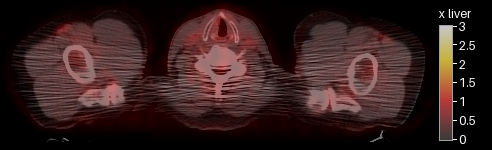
PET/CT with FDG, axial slice; fused image.
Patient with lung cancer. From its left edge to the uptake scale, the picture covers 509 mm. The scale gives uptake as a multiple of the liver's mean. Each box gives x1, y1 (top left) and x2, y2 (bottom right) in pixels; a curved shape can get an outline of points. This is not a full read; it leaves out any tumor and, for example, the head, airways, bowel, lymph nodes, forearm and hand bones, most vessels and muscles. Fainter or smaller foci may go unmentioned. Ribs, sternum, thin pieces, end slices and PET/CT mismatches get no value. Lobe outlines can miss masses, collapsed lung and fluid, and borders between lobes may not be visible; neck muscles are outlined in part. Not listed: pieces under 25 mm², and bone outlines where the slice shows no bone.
Level of the lower cervical spine.
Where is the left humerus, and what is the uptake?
At x1=345 y1=53 x2=377 y2=94; about 0.4 x liver.
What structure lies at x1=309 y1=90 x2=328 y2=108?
Left clavicle, about 0.3 x liver.
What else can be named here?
Right humerus: x1=63 y1=45 x2=95 y2=83; about 0.5 x liver
Left paraspinal muscles (part): x1=229 y1=85 x2=241 y2=100
Right paraspinal muscles (part): x1=196 y1=85 x2=206 y2=96
Right clavicle: x1=110 y1=85 x2=122 y2=102
Right scapula: x1=80 y1=87 x2=109 y2=104; about 0.5 x liver
Left scapula: x1=329 y1=90 x2=359 y2=110
Cervical vertebra: outline 214,46 234,55 244,52 235,61 241,62 245,70 240,75 229,76 221,84 220,97 214,96 217,90 212,78 195,66 199,61 197,56 204,60 204,54 208,54; about 0.5 x liver